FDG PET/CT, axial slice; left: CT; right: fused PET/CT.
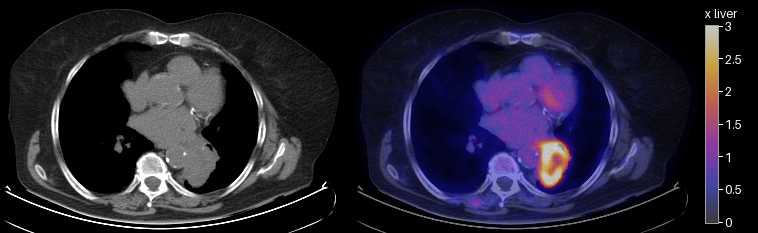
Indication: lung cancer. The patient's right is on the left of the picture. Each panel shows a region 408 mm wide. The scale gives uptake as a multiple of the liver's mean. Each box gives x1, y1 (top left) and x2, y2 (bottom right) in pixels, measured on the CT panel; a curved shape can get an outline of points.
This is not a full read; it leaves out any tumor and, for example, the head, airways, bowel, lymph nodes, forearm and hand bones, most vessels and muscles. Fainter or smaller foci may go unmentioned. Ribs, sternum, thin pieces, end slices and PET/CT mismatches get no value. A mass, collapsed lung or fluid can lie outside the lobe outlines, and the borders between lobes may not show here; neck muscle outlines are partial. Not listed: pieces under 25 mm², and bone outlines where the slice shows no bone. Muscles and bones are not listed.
The slice passes through the chest.
[{"structure": "lower lobe of the left lung", "location": "outline 221,156 243,166 233,181 206,192 195,192 185,186 185,174 192,187 204,186 211,179"}, {"structure": "lower lobe of the right lung", "location": "x1=60 y1=124 x2=152 y2=192", "uptake": "about 0.3 x liver"}, {"structure": "middle lobe of the right lung", "location": "x1=60 y1=46 x2=130 y2=131", "uptake": "about 0.3 x liver"}, {"structure": "upper lobe of the left lung", "location": "x1=202 y1=64 x2=257 y2=165", "uptake": "about 0.3 x liver"}, {"structure": "upper lobe of the right lung", "location": "x1=133 y1=44 x2=142 y2=46"}, {"structure": "heart muscle", "location": "x1=185 y1=72 x2=224 y2=117"}, {"structure": "left atrium", "location": "x1=142 y1=108 x2=192 y2=140", "uptake": "about 0.9 x liver"}, {"structure": "right atrium", "location": "x1=126 y1=73 x2=146 y2=108", "uptake": "about 0.9 x liver"}, {"structure": "right ventricle", "location": "x1=167 y1=56 x2=201 y2=86", "uptake": "about 0.8 x liver"}, {"structure": "aorta", "location": "x1=151 y1=78 x2=174 y2=103 and x1=166 y1=145 x2=187 y2=172", "uptake": "about 0.9 x liver"}]
Increased uptake in the chest, left of the midline, next to the lower lobe of the left lung and the upper lobe of the left lung covers x1=183 y1=140 x2=218 y2=187 (peak above the display maximum of 3 x liver).